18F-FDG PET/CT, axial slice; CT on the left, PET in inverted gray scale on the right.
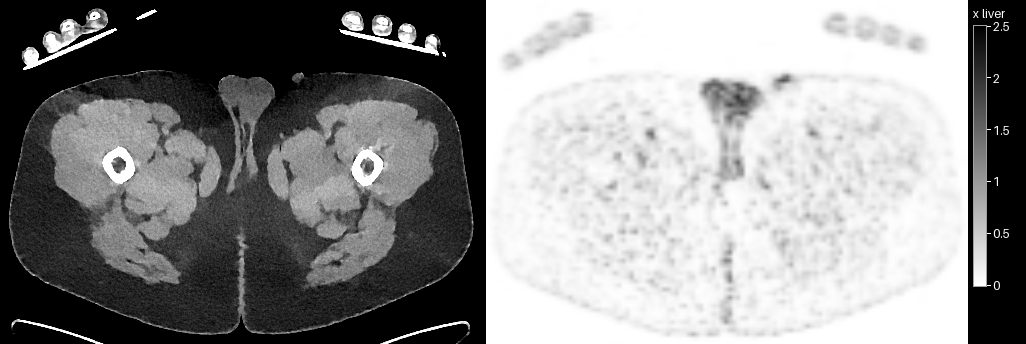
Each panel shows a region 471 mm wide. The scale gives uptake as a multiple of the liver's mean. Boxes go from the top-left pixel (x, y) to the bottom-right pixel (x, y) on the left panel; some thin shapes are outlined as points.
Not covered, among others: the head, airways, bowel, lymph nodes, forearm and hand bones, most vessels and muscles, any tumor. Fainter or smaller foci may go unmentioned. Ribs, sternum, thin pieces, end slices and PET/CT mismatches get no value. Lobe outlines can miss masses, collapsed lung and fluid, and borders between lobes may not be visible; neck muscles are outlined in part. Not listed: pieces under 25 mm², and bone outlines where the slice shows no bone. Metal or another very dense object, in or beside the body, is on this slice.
Upper thighs.
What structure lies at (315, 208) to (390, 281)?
Left gluteus maximus, mean uptake 0.2 times the liver's.
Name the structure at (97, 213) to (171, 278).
Right gluteus maximus, mean uptake 0.2 times the liver's.
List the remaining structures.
Right femur: (102, 146) to (134, 183); mean uptake 0.1 times the liver's
Left femur: (351, 147) to (384, 185); mean uptake 0.3 times the liver's